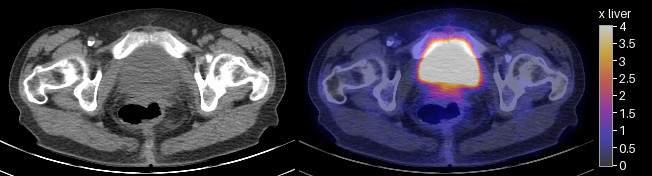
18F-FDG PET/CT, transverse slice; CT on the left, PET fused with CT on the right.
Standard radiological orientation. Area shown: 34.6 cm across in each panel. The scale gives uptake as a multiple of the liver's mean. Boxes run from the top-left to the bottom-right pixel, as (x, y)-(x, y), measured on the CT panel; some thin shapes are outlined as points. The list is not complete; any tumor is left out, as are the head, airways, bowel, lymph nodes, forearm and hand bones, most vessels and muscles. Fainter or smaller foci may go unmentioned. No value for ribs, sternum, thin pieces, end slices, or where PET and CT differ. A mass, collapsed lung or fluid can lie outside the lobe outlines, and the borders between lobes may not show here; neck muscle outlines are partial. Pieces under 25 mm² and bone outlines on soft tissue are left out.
Pelvic level.
Urinary bladder, (120, 43)-(178, 86), peak over 4 x liver, where the scale ends. Left femoral artery: (204, 35)-(212, 40). The right femoral artery is at (88, 37)-(94, 44). Left femoral vein: (198, 39)-(204, 44). The left gluteus maximus is at (163, 103)-(260, 153), mean uptake 0.3 times the liver's. Right gluteus maximus, (31, 106)-(131, 150), mean uptake 0.4 times the liver's. Left iliopsoas: (214, 39)-(239, 52). Right iliopsoas (57, 40)-(83, 54): mean uptake 0.4 times the liver's. Left acetabulum and ischium (194, 69)-(225, 111): mean uptake 0.4 times the liver's. The left pubic bone is at (151, 32)-(185, 57). Right acetabulum and ischium, (74, 71)-(101, 111), mean uptake 0.5 times the liver's. Right pubic bone (112, 33)-(143, 58): mean uptake 1.3 times the liver's. The left femur is at (208, 53)-(268, 99), mean uptake 0.3 times the liver's. Right femur (24, 56)-(87, 103): mean uptake 0.3 times the liver's.